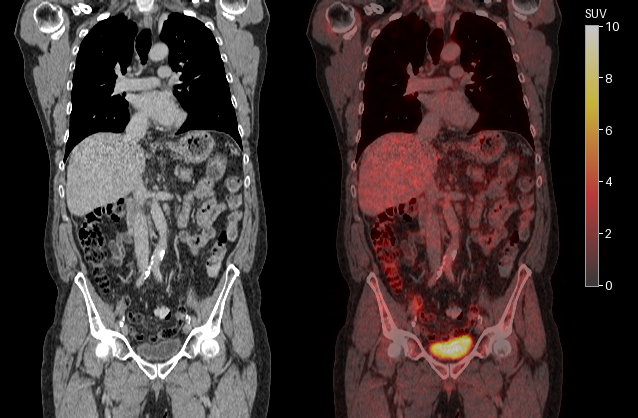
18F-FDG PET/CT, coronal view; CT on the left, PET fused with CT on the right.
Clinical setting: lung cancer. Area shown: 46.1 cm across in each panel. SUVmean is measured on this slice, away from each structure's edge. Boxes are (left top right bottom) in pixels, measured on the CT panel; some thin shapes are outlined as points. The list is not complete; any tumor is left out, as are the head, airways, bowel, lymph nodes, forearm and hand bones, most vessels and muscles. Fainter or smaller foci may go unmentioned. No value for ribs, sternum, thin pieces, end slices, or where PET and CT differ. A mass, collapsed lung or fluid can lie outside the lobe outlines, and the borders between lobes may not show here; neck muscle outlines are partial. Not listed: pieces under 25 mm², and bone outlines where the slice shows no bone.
The plane lies in the middle of the trunk.
Outlined structures:
Urinary bladder: (137 337 180 359); peak above SUV 10, the top of the scale
Liver: (66 133 144 215); SUVmean 2.3
Left lower lobe: (176 84 241 147); SUVmean 0.3, well below the liver
Right lower lobe: (64 97 129 158); SUVmean 0.3, well below the liver
Right middle lobe: outline 111,88 111,95 119,96 121,99 124,99 126,101 124,104 111,102 105,96 92,96 99,92 103,92 104,90 110,90
Left upper lobe: (159 13 227 113); SUVmean 0.4, well below the liver
Right upper lobe: (71 15 136 102); SUVmean 0.3, well below the liver
Pancreas: (179 169 192 181); SUVmean 1.7, below the liver
Stomach: (167 131 213 162); SUVmean 1.5, below the liver
Myocardium: (168 109 186 128); SUVmean 1.0, below the liver
Left atrium: (134 90 175 125); SUVmean 1.4, below the liver
Right atrium: (132 112 147 126); SUVmean 1.2, below the liver
Aorta: (151 197 166 263) and (149 43 167 61); SUVmean 1.6, below the liver
Left common iliac artery: (153 266 163 282)
Left iliac artery: (185 315 189 320)
Right iliac artery: outline 149,266 150,269 148,270 148,273 145,276 143,282 139,286 135,286 136,279 138,279 141,274 148,269
Right external iliac artery: (120 319 123 325)
Left external iliac or femoral vein: (182 321 190 333)
Right external iliac or femoral vein: (121 324 127 335)
Right common iliac vein: (139 270 142 273)
Inferior vena cava: (132 172 147 267) and (123 118 145 151); SUVmean 1.4, below the liver
Portal and splenic vein: (174 171 178 175)
Pulmonary artery: (118 77 157 91) and (158 66 171 78); SUVmean 1.5, below the liver
Left gluteus medius: (232 279 249 340); SUVmean 1.4
Right gluteus medius: (59 292 75 342); SUVmean 1.0
Left gluteus minimus: (223 294 236 344); SUVmean 1.3
Right gluteus minimus: (76 289 86 336); SUVmean 1.2
Left iliopsoas: outline 223,272 224,284 222,291 211,307 206,320 199,325 193,325 193,307 188,299 188,291 191,289 196,299 202,300 214,290 and (207 352 225 374); SUVmean 1.0
Right iliopsoas: outline 88,283 115,311 116,331 109,329 101,320 92,296 88,291 and (85 358 100 378); SUVmean 1.1
Left ilium, acetabulum and pubic bone: outline 228,264 233,264 237,268 238,275 234,277 225,294 218,333 205,336 201,348 201,345 199,345 199,351 191,357 181,355 162,380 158,376 158,364 164,364 176,356 181,351 193,328 206,323 223,291; SUVmean 1.7
Right ilium, acetabulum and pubic bone: outline 77,272 82,272 83,274 86,290 103,325 108,330 119,332 125,337 136,356 143,362 155,367 156,374 152,380 146,376 131,355 125,359 120,359 113,355 112,349 109,346 108,348 105,342 92,335 84,294 74,280; SUVmean 1.8
Left clavicle: (192 0 198 3)
Right clavicle: (79 4 90 12)
Left femur: (201 337 218 357); SUVmean 0.7
Right femur: (95 341 109 357)
Left humerus: (220 0 247 14); SUVmean 0.4
Right humerus: (34 0 62 33); SUVmean 0.5
Left scapula: (222 11 235 20) and (204 0 208 1)
Right scapula: (50 24 63 38) and (73 6 79 14)
Vertebra: (135 0 153 10); SUVmean 2.0
Right ribs: (97 13 108 20) and (79 30 86 36) and (73 47 77 53) and (70 62 74 70) and (67 81 72 89) and (67 103 70 113) and (64 129 68 141) and (59 161 63 170) and (59 186 62 196)
Left ribs: (183 11 194 16) and (205 22 213 29) and (215 37 221 44) and (221 54 225 61) and (226 73 231 81) and (231 96 236 108) and (238 126 242 136) and (243 154 247 162) and (244 176 249 185)